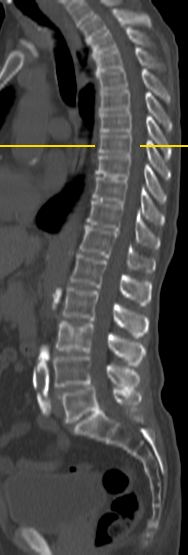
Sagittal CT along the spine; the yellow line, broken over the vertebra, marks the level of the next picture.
Level: T8.
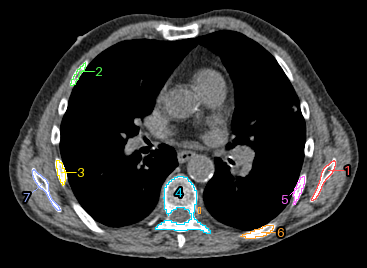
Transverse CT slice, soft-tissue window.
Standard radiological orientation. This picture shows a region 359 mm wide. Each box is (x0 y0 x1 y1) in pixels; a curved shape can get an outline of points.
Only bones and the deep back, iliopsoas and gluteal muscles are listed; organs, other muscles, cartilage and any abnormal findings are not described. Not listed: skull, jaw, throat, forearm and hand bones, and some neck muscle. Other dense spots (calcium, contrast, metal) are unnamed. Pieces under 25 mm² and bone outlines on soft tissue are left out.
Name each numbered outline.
1: left scapula
2: right 4th rib
3: right 7th rib
4: T8 vertebra
5: left 7th rib
6: left 8th rib
7: right scapula
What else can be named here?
Part of T7: (178 234 183 246)
Left 4th rib: (276 56 292 81)
Left 5th rib: (300 102 309 118)
Left 6th rib: (305 139 312 156)
Right 5th rib: (59 100 65 115)
Right 6th rib: (51 126 59 144)
Right 8th rib: (74 206 102 232)
Sternum: (163 24 197 39)
Left deep back muscles: (187 233 229 250)
Right deep back muscles: (133 231 175 248)